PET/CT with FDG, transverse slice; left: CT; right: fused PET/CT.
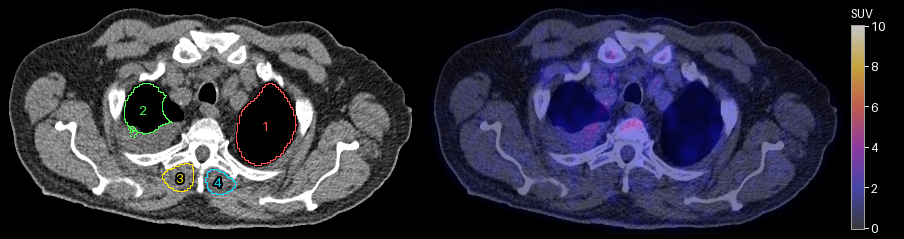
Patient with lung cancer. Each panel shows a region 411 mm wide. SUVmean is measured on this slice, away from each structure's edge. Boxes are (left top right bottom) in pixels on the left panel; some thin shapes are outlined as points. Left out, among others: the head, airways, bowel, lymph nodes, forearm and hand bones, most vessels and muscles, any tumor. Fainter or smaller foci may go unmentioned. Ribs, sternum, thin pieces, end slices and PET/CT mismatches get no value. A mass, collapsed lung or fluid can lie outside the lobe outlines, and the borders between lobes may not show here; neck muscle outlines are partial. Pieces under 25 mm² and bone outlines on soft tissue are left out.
The slice passes through the thoracic inlet.
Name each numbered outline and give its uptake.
1: upper lobe of the left lung, mean SUV 1.2
2: upper lobe of the right lung, mean SUV 1.4
3: right paraspinal muscles, mean SUV 0.9
4: left paraspinal muscles, mean SUV 1.2
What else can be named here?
Left clavicle: (228 46 245 63); mean SUV 2.4
Right clavicle: (173 38 200 62); mean SUV 2.4
Left scapula: outline 340,142 356,142 358,145 355,149 343,151 337,170 319,182 311,195 314,208 308,209 300,200 261,202 268,197 289,199 310,190 334,168
Right scapula: outline 58,122 75,124 74,147 94,164 103,178 131,177 142,187 140,194 134,199 132,189 123,183 107,185 101,193 96,193 94,189 100,181 95,170 74,153 70,132 58,130 55,126
Sternum: (189 30 240 52)
Vertebrae (parts of two levels): (187 118 223 142) and (164 143 200 168) and outline 207,144 216,144 216,153 232,166 235,176 230,176 227,171 216,165 202,167 211,154 211,149 and (197 172 203 191); mean SUV 2.8
Right ribs: (139 64 163 80) and (110 91 124 119) and outline 185,134 187,137 185,146 158,162 144,165 131,159 127,154 158,154 179,144
Left ribs: (256 57 283 86) and (295 101 312 134) and outline 223,141 227,142 228,153 245,168 275,174 263,179 250,179 238,172 221,152